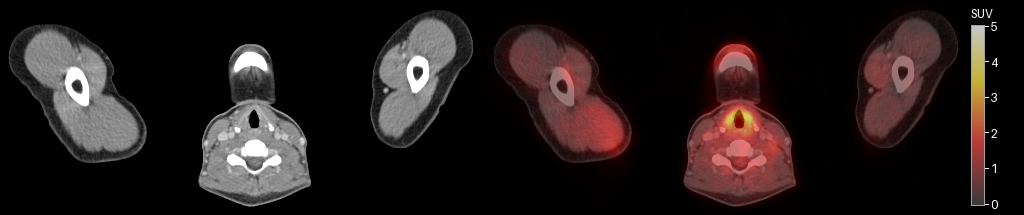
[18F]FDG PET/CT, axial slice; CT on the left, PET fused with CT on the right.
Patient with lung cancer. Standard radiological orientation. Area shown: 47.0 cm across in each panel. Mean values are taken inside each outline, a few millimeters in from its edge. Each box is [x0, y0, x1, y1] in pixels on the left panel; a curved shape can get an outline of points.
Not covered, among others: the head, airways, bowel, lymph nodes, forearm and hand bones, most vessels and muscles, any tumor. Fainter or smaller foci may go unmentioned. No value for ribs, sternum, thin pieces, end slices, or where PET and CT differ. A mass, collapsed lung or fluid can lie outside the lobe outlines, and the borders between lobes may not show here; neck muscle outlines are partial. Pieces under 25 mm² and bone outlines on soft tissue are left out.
Level of the middle cervical spine.
On this slice:
Left deep back muscles (part): [263, 177, 271, 184]
Left humerus: [407, 55, 428, 91]; SUVmean about 0.5
Right humerus: [65, 66, 88, 104]; SUVmean about 0.6
Cervical vertebrae (parts of two levels): [246, 140, 263, 155] and [228, 154, 245, 165] and [264, 156, 280, 165]
There is a focus of increased uptake at the level of the middle of the neck, near the midline, in front of the spine (peak SUV 4.1 in this picture), at [239, 109, 267, 132].